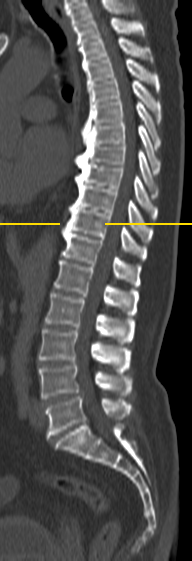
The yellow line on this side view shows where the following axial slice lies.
The slice is at T11.
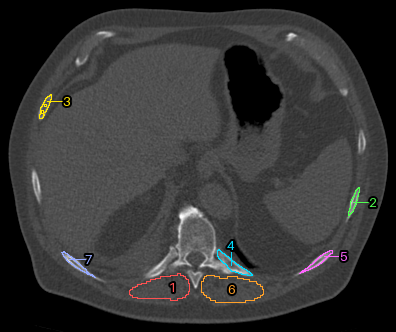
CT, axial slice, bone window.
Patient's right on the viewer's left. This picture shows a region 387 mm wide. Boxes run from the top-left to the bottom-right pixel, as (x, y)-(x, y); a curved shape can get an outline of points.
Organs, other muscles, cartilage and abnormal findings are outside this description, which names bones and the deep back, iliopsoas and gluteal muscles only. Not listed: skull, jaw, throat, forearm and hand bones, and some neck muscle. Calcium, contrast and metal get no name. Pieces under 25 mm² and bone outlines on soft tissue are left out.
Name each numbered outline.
1: right deep back muscles
2: left 9th rib
3: right 8th rib
4: left 11th rib
5: left 10th rib
6: left deep back muscles
7: right 10th rib
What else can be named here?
Part of T10: (187, 270)-(202, 288)
T11 vertebra: (166, 206)-(228, 274)
Left 8th rib: (358, 129)-(365, 152)
Right 9th rib: (31, 169)-(40, 200)
Right 11th rib: outline (171, 246) (175, 251) (175, 256) (163, 271) (157, 275) (144, 278) (142, 276) (145, 273) (167, 256)